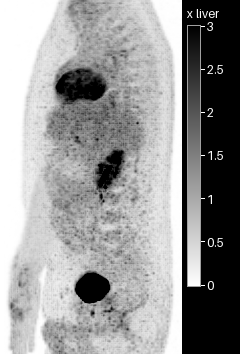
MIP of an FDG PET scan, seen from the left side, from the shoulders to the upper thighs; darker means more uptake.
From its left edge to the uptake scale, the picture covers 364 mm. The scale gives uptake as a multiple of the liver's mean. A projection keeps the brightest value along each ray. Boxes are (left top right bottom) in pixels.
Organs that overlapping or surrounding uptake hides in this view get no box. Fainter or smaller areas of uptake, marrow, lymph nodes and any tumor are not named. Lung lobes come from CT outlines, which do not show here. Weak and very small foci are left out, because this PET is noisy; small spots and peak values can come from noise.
[{"structure": "heart", "location": "(50 59 119 106)", "uptake": "peak above the display maximum of 3 x liver"}, {"structure": "liver", "location": "(40 94 144 170)", "uptake": "around 1.5 on the scale as projected"}, {"structure": "bladder", "location": "(73 270 112 306)", "uptake": "peak above the display maximum of 3 x liver"}, {"structure": "kidney region", "location": "(88 141 129 193)", "uptake": "peak above the display maximum of 3 x liver"}]
Focal uptake at the level of the chest, at (110 56 118 61): up to 2.3 x liver. A focus of increased uptake lies at the level of the lower neck or upper chest, at (68 0 87 15); up to 1.9 x liver.